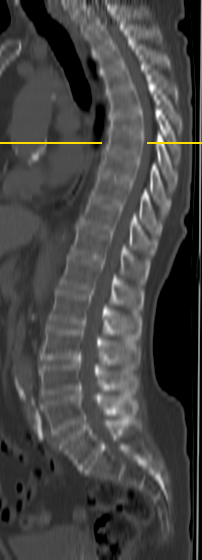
The yellow line on this side view shows where the following axial slice lies.
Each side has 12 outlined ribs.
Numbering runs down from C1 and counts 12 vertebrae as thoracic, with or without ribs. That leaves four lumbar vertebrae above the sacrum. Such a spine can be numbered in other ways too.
The line runs through the body of T7.
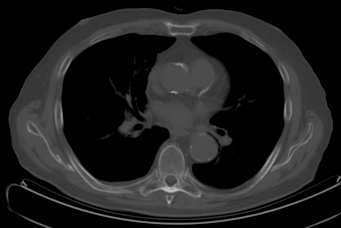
CT, axial slice, bone window.
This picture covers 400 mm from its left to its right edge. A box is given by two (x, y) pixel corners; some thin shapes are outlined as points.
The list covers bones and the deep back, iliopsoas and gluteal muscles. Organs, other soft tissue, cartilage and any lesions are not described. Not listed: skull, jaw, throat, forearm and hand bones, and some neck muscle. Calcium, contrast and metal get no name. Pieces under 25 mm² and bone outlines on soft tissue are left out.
Structures:
- Part of T6: (166, 194)-(173, 203)
- T7 vertebra: (141, 145)-(199, 197)
- Left 4th rib: (249, 40)-(266, 50)
- Left 5th rib: (279, 66)-(288, 83)
- Left 6th rib: (284, 100)-(291, 122)
- Left 7th rib: outline (276, 147) (279, 147) (278, 153) (260, 180) (249, 190) (231, 195) (244, 190) (253, 183) and (184, 169)-(201, 186)
- Right 4th rib: (90, 34)-(108, 44)
- Right 5th rib: (58, 57)-(70, 78)
- Right 6th rib: (55, 104)-(62, 130)
- Right 7th rib: outline (70, 157) (91, 177) (106, 186) (129, 186) (143, 180) (155, 170) (157, 176) (138, 189) (137, 184) (132, 186) (132, 192) (101, 191) (86, 182)
- Sternum: (168, 23)-(194, 35)
- Left scapula: outline (310, 124) (312, 125) (312, 133) (308, 140) (293, 152) (285, 164) (271, 170) (274, 165) (281, 163) (286, 158) (289, 149) (293, 145) (307, 138)
- Right scapula: outline (29, 121) (36, 126) (45, 138) (50, 150) (58, 155) (64, 163) (70, 164) (74, 171) (66, 168) (53, 157) (41, 136) (27, 129)
- Left deep back muscles: (173, 194)-(202, 208)
- Right deep back muscles: (138, 192)-(164, 205)